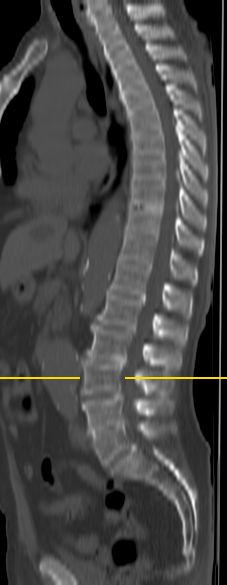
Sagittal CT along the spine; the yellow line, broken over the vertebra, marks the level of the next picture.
Level: L3.
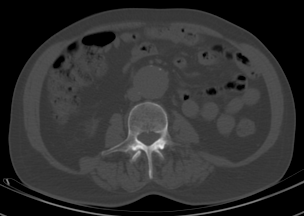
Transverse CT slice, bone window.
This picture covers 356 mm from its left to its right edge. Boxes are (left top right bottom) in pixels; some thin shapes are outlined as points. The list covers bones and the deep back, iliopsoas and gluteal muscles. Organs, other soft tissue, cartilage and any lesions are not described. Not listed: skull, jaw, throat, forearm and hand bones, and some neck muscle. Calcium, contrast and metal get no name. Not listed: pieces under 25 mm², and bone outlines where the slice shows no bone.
On this slice:
Part of L2: (134 151 140 159) and (155 149 160 155)
L3 vertebra: outline 144,102 154,103 165,112 166,132 173,143 151,152 151,177 148,158 142,149 102,154 126,139 130,111
Left deep back muscles: (156 152 206 187)
Right deep back muscles: (95 158 146 190)
Left psoas: (173 114 196 142)
Right psoas: (106 114 122 144)